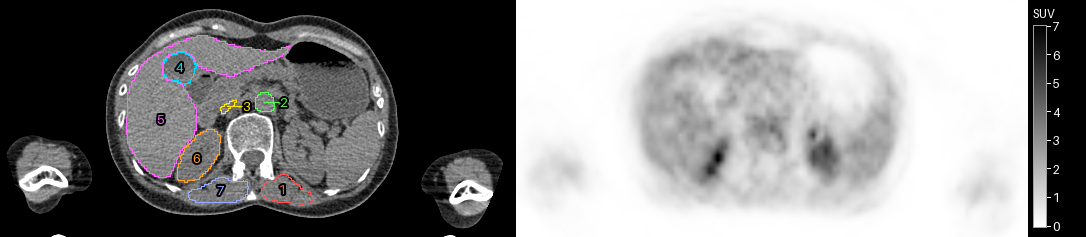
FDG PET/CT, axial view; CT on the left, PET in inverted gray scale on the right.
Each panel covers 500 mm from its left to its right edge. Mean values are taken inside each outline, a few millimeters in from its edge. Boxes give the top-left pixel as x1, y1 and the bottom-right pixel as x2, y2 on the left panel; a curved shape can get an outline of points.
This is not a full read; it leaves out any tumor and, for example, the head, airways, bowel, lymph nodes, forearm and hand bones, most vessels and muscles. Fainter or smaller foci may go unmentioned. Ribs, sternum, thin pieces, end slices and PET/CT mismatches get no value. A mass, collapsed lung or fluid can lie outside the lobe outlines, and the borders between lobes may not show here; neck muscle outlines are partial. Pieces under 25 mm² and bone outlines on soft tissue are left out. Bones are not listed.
Abdomen.
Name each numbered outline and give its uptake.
1: left deep back muscles, SUVmean 1.1
2: aorta, SUVmean 1.8, below the liver
3: inferior vena cava
4: gallbladder, SUVmean 2.1, similar to the liver
5: liver, SUVmean 2.4
6: right kidney, SUVmean 3.9, above the liver
7: right deep back muscles, SUVmean 1.3
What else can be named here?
Left kidney: x1=284 y1=134 x2=322 y2=179; SUVmean 3.9, above the liver
Pancreas: outline 266,64 282,66 287,74 285,79 294,88 291,90 279,77 255,76 243,83 236,99 219,108 209,102 209,92 218,78 239,77; SUVmean 2.0, below the liver
Spleen: x1=321 y1=111 x2=379 y2=187; SUVmean 2.4, similar to the liver
Stomach: x1=283 y1=40 x2=368 y2=117; SUVmean 0.5, well below the liver
On PET there is increased uptake at x1=294 y1=130 x2=299 y2=138 and x1=295 y1=140 x2=319 y2=169, in or next to the left kidney (highest among them: peak SUV 5.6 in this picture). Increased uptake in or close to the right kidney lies at x1=188 y1=143 x2=210 y2=176; peak above SUV 7, the top of the scale.